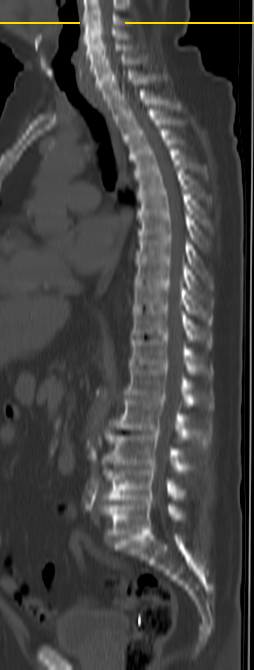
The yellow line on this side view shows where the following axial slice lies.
The line crosses the C3 vertebral body.
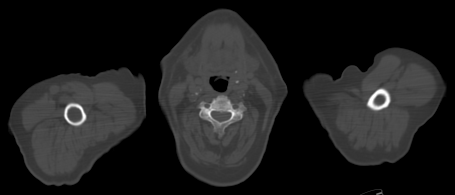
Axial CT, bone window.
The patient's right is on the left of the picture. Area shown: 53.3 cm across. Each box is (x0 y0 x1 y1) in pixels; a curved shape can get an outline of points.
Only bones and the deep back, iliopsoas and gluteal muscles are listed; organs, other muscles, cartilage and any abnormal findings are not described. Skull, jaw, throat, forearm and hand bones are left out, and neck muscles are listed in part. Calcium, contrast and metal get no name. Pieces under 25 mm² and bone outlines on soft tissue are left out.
[{"structure": "C3 vertebra", "location": "(198 97 245 136)"}, {"structure": "left humerus", "location": "(367 88 390 111)"}, {"structure": "right humerus", "location": "(64 102 85 126)"}]